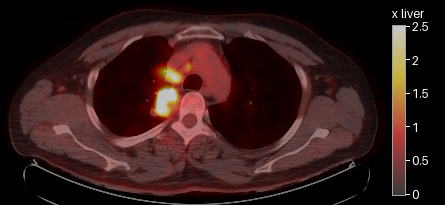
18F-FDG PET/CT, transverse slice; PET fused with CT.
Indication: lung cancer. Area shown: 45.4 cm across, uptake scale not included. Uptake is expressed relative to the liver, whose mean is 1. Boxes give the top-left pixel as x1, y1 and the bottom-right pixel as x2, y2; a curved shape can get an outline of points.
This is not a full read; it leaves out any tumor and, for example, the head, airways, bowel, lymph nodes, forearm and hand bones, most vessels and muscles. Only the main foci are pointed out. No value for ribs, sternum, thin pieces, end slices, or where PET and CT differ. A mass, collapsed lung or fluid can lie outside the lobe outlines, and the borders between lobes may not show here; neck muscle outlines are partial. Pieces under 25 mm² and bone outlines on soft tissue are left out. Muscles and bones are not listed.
The slice passes through the chest.
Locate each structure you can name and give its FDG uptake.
Anatomy and uptake:
Left lower lobe: x1=226 y1=136 x2=260 y2=148
Left upper lobe: x1=209 y1=39 x2=300 y2=146; mean uptake 0.2 times the liver's
Right upper lobe: x1=95 y1=36 x2=171 y2=135; mean uptake 0.2 times the liver's
Aorta: x1=192 y1=49 x2=230 y2=97; mean uptake 0.7 times the liver's
Focal uptake in the chest, right of the midline, next to the right upper lobe, at x1=154 y1=86 x2=178 y2=116: peak above 2.5 times the liver's mean, the top of the scale. A focus of increased uptake lies in the chest, right of the midline, next to the right upper lobe, at x1=159 y1=67 x2=181 y2=82; peak above 2.5 times the liver's mean, the top of the scale.